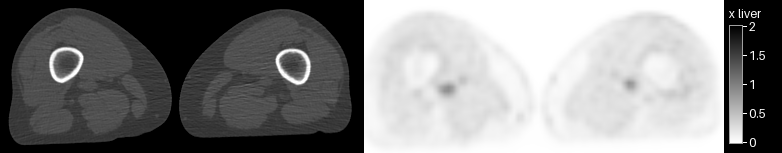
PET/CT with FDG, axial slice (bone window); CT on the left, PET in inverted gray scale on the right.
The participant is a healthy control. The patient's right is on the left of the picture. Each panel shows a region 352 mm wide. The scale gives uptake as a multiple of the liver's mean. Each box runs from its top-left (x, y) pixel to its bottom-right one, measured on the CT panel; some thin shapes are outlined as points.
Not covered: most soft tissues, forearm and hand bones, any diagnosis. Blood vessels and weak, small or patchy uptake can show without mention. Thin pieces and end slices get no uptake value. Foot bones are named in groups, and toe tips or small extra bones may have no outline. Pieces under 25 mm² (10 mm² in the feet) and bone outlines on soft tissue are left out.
Thigh level.
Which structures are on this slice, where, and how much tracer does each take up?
Left femur, (275, 48) to (311, 85), about 0.1 x liver. The right femur is at (48, 46) to (83, 83), about 0.1 x liver.